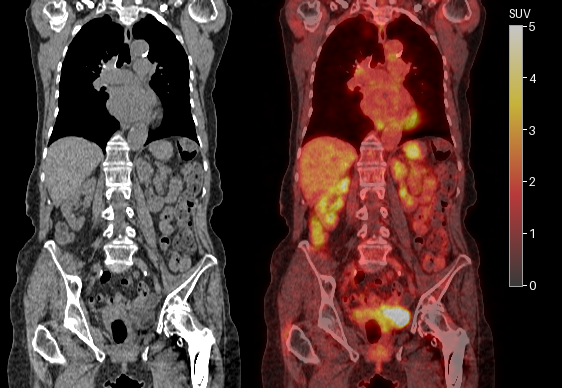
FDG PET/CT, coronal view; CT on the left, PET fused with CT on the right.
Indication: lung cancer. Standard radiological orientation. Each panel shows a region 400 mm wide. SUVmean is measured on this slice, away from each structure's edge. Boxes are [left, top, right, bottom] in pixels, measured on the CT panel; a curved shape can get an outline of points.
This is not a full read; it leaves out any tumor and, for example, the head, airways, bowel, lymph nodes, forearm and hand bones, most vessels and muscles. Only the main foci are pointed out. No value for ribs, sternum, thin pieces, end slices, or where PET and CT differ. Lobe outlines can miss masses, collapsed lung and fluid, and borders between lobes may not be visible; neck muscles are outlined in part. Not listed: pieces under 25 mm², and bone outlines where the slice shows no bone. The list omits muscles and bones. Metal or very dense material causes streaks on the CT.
The plane lies in the middle of the trunk.
Urinary bladder [130, 302, 154, 327]: peak above SUV 5, the top of the scale. The left kidney is at [136, 159, 152, 181] and [147, 197, 162, 211] and [154, 176, 160, 190], SUVmean 2.7. Right kidney, [61, 178, 95, 230], SUVmean 3.2. Liver [45, 137, 102, 205]: SUVmean 2.5. Left lower lobe, [145, 114, 197, 143], SUVmean 0.5. The right lower lobe is at [49, 94, 118, 151], SUVmean 0.6. Right middle lobe [58, 79, 100, 98]: SUVmean 0.5. The left upper lobe is at [133, 15, 190, 113], SUVmean 0.6. The right upper lobe is at [60, 15, 122, 80], SUVmean 0.6. The pancreas is at [159, 165, 170, 179]. Spleen: [149, 144, 152, 151]. Stomach, [150, 141, 172, 160], SUVmean 3.0. Myocardium: [153, 111, 160, 119]. The left atrium is at [109, 84, 152, 119], SUVmean 1.9. The aorta is at [128, 126, 146, 151] and [133, 41, 148, 53], SUVmean 1.9. Left iliac vein, [133, 257, 146, 269] and [153, 277, 160, 293], SUVmean 1.6. Right iliac vein at [93, 262, 99, 271]. Pulmonary artery, [98, 71, 130, 85] and [134, 60, 148, 74], SUVmean 1.9.
Increased uptake in or close to the left kidney lies at [147, 191, 149, 194]; peak SUV 4.5 in this picture. Increased uptake in or close to the right kidney lies at [74, 214, 78, 220], [80, 202, 85, 207] and [87, 180, 92, 190]; brightest of these: peak SUV 4.7 in this picture.